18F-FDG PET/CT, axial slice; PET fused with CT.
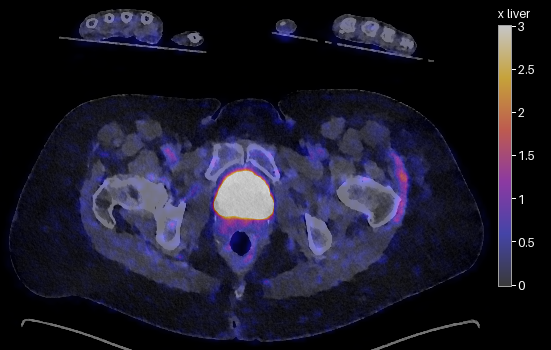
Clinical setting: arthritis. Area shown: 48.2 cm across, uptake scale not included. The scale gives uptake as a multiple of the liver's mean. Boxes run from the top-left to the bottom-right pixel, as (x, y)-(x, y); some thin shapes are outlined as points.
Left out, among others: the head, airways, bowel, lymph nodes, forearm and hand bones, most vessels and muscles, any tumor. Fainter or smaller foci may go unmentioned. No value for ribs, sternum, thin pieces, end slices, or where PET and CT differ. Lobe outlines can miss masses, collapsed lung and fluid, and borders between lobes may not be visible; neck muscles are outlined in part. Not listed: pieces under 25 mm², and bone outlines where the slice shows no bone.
The slice passes through the pelvis.
Bladder (220, 169)-(271, 211): peak above the display maximum of 3 x liver. Right femoral artery at (163, 145)-(172, 152). Right femoral vein at (168, 148)-(176, 155). Left gluteus maximus (267, 231)-(389, 298): about 0.2 x liver. The right gluteus maximus is at outline (90, 222) (105, 230) (127, 234) (162, 258) (203, 276) (210, 282) (209, 289) (179, 289) (108, 257) (91, 240) (88, 233), about 0.2 x liver. Left iliopsoas muscle (330, 156)-(353, 175): about 0.1 x liver. Right iliopsoas muscle, (131, 150)-(156, 172), about 0.2 x liver. The left ischium is at (306, 215)-(331, 258), about 0.3 x liver. The left pubis is at (246, 143)-(279, 182), about 0.5 x liver. Right ischium, (155, 204)-(184, 251), about 0.3 x liver. Right pubis, (206, 143)-(242, 183), about 0.4 x liver. The coccyx or lowest sacrum is at (235, 287)-(242, 297). Left femur, (338, 176)-(400, 226), about 0.2 x liver. Right femur (91, 175)-(167, 228): about 0.1 x liver.